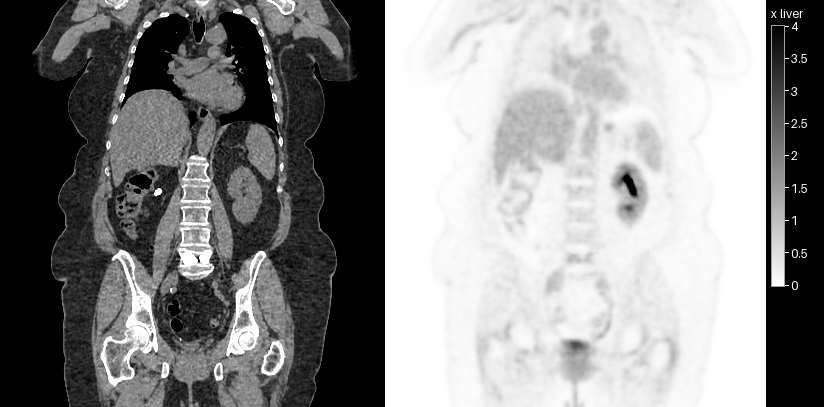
FDG PET/CT, coronal view; left: CT; right: PET, darker meaning more uptake.
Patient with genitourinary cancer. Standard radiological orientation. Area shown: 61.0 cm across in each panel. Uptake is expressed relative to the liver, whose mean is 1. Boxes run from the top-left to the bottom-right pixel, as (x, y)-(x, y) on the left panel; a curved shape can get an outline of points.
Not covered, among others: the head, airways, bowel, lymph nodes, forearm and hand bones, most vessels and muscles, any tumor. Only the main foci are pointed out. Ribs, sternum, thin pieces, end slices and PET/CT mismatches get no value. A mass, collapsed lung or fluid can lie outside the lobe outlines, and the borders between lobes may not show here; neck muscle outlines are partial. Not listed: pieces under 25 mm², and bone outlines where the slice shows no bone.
The plane lies in the middle of the trunk.
Structures:
Left kidney: (227, 168)-(261, 224); mean uptake 2.0 times the liver's
Liver: (109, 89)-(187, 188); mean uptake on this slice 1.0 times the whole liver's mean
Left lower lobe: (220, 89)-(277, 135); mean uptake 0.2 times the liver's
Right lower lobe: (123, 76)-(180, 103) and (190, 114)-(195, 125); mean uptake 0.4 times the liver's
Right middle lobe: (131, 63)-(172, 84); mean uptake 0.3 times the liver's
Left upper lobe: (219, 15)-(268, 91); mean uptake 0.3 times the liver's
Right upper lobe: (133, 16)-(188, 65); mean uptake 0.3 times the liver's
Spleen: (245, 126)-(274, 179); mean uptake 0.7 times the liver's
Myocardium: (226, 85)-(242, 107); mean uptake 0.7 times the liver's
Left atrium: (188, 70)-(229, 103); mean uptake 0.9 times the liver's
Aorta: (196, 119)-(215, 156) and (205, 29)-(225, 44); mean uptake 0.9 times the liver's
Right iliac vein: (161, 271)-(177, 293); mean uptake 0.9 times the liver's
Inferior vena cava: (185, 133)-(188, 141)
Pulmonary artery: (177, 57)-(207, 74) and (208, 47)-(220, 59); mean uptake 0.9 times the liver's
Left gluteus maximus: (272, 389)-(277, 403)
Left gluteus medius: (256, 259)-(289, 339); mean uptake 0.3 times the liver's
Right gluteus medius: (95, 262)-(123, 339); mean uptake 0.3 times the liver's
Left gluteus minimus: outline (254, 296) (260, 317) (266, 325) (267, 337) (261, 334) (255, 318) (255, 312) (251, 305) (252, 297); mean uptake 0.4 times the liver's
Right gluteus minimus: outline (126, 283) (131, 288) (130, 314) (119, 330) (114, 331) (111, 336) (107, 336) (107, 332) (116, 319) (119, 318) (124, 302) (124, 285); mean uptake 0.3 times the liver's
Left psoas: (210, 186)-(231, 257); mean uptake 0.2 times the liver's
Left iliacus: (236, 265)-(247, 284)
Right iliopsoas: outline (177, 187) (179, 187) (177, 242) (172, 258) (164, 269) (154, 290) (150, 293) (144, 290) (138, 282) (135, 259) (142, 262) (149, 272) (154, 271) (153, 255) (161, 220); mean uptake 0.2 times the liver's
Left ilium and acetabulum: outline (260, 250) (265, 253) (265, 257) (260, 262) (250, 291) (251, 314) (257, 325) (258, 334) (256, 337) (250, 337) (249, 339) (246, 337) (243, 340) (247, 348) (244, 352) (232, 353) (227, 356) (232, 326) (235, 324) (237, 314) (236, 293) (238, 288) (243, 287) (248, 282) (250, 262); mean uptake 0.3 times the liver's
Left inferior pubic (ischiopubic) ramus and ischium: (213, 363)-(222, 381); mean uptake 0.4 times the liver's
Right ilium and acetabulum: outline (120, 249) (130, 255) (137, 282) (149, 296) (154, 336) (157, 343) (156, 352) (152, 349) (144, 349) (149, 345) (149, 340) (140, 328) (129, 328) (126, 325) (126, 321) (132, 314) (133, 300) (132, 288) (126, 277) (125, 269) (119, 258) (113, 258); mean uptake 0.4 times the liver's
Right inferior pubic (ischiopubic) ramus: (161, 362)-(168, 378)
Sacrum: (181, 269)-(210, 279); mean uptake 0.4 times the liver's
Left femur: (261, 341)-(283, 375) and (239, 332)-(257, 350); mean uptake 0.2 times the liver's
Right femur: (101, 326)-(148, 386); mean uptake 0.3 times the liver's
Right humerus: (104, 0)-(122, 6)
Left scapula: (267, 0)-(294, 14); mean uptake 0.4 times the liver's
Right scapula: (115, 0)-(127, 8)
Vertebrae (parts of 7 levels): (196, 0)-(208, 6) and (191, 157)-(200, 159) and (186, 163)-(207, 181) and (183, 184)-(207, 201) and (182, 206)-(209, 224) and (180, 227)-(208, 245) and (179, 249)-(211, 265); mean uptake 0.5 times the liver's
Right ribs: (160, 13)-(168, 17) and (144, 20)-(150, 27) and (138, 32)-(142, 37) and (132, 45)-(135, 52) and (129, 60)-(132, 66) and (124, 76)-(129, 84) and (120, 94)-(124, 101) and (113, 114)-(117, 123) and (106, 141)-(109, 148) and (105, 167)-(108, 175)
Left ribs: (232, 9)-(241, 12) and (250, 18)-(257, 24) and (259, 29)-(263, 36) and (264, 45)-(267, 52) and (267, 60)-(270, 68) and (268, 76)-(272, 84) and (272, 94)-(276, 100) and (275, 113)-(278, 121) and (278, 138)-(282, 145) and (279, 163)-(283, 170) and (277, 186)-(282, 191)
Increased uptake in or close to the left kidney lies at (232, 170)-(253, 197) and (239, 205)-(248, 211); brightest of these: peak above 4 times the liver's mean, the top of the scale.
Further areas of uptake in the abdomen or pelvis: (185, 341)-(199, 350); peak uptake 2.8 times the liver's mean.